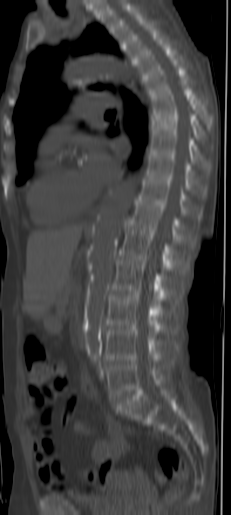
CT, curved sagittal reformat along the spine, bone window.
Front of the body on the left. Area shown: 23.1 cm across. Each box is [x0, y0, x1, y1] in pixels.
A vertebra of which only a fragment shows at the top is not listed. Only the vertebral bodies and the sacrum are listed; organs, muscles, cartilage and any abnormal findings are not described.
[{"structure": "T1", "location": "[94, 0, 107, 15] (cut by the top edge)"}, {"structure": "T2", "location": "[102, 13, 119, 26]"}, {"structure": "T3", "location": "[115, 25, 132, 41]"}, {"structure": "T4", "location": "[125, 40, 146, 56]"}, {"structure": "T5", "location": "[137, 55, 157, 74]"}, {"structure": "T6", "location": "[146, 74, 167, 94]"}, {"structure": "T7", "location": "[152, 93, 175, 114]"}, {"structure": "T8", "location": "[152, 115, 171, 129]"}, {"structure": "T9", "location": "[151, 135, 176, 150]"}, {"structure": "T10", "location": "[148, 155, 173, 175]"}, {"structure": "T11", "location": "[138, 180, 169, 204]"}, {"structure": "T12", "location": "[133, 205, 161, 230]"}, {"structure": "L1", "location": "[123, 230, 150, 259]"}, {"structure": "L2", "location": "[114, 264, 142, 290]"}, {"structure": "L3", "location": "[108, 295, 137, 324]"}, {"structure": "L4", "location": "[106, 330, 136, 359]"}, {"structure": "L5", "location": "[107, 365, 139, 394]"}, {"structure": "sacrum and coccyx", "location": "[116, 390, 207, 499]"}]